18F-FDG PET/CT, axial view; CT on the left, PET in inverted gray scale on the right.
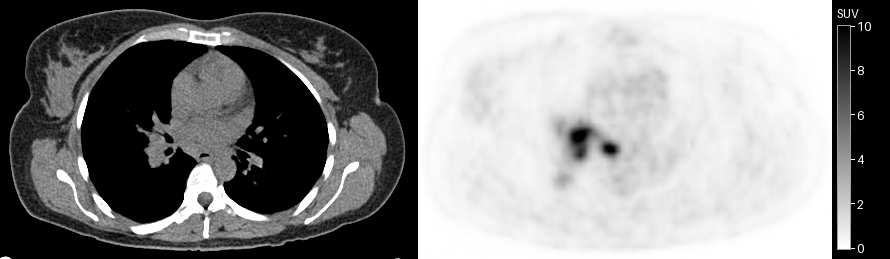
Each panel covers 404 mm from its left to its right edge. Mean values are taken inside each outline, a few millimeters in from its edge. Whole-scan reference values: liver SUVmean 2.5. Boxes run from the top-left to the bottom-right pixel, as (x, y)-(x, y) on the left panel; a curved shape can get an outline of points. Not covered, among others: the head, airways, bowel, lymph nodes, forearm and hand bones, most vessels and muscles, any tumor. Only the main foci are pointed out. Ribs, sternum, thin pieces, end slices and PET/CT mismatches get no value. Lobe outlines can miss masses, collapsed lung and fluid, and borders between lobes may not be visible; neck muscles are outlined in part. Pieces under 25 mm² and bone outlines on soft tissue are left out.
Thoracic level.
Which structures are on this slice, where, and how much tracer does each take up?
Lower lobe of the left lung, (225, 158)-(315, 213), mean SUV 0.8, well below the liver. The lower lobe of the right lung is at (82, 140)-(195, 222), mean SUV 0.8, well below the liver. Middle lobe of the right lung, (82, 52)-(184, 143), mean SUV 0.6, well below the liver. The upper lobe of the left lung is at (217, 46)-(328, 179), mean SUV 0.7, well below the liver. The upper lobe of the right lung is at (119, 40)-(204, 63). Left atrium: (189, 120)-(224, 142). Right atrium (171, 69)-(191, 106): mean SUV 1.6, below the liver. Aorta (188, 84)-(219, 110) and (214, 157)-(236, 180): mean SUV 1.6, below the liver. The right ventricular outflow tract where it becomes the main pulmonary artery is at (208, 61)-(244, 100), mean SUV 1.7, below the liver. Left paraspinal muscles, (211, 212)-(244, 233), mean SUV 0.9. Right paraspinal muscles, (172, 215)-(202, 236), mean SUV 1.1. Left scapula: outline (353, 162) (357, 162) (358, 165) (345, 176) (337, 196) (320, 214) (306, 223) (305, 221) (308, 218) (316, 214) (335, 195) (345, 168). The right scapula is at (57, 170)-(97, 219). Sternum: (187, 31)-(221, 45). The vertebrae (parts of two levels) are at outline (205, 164) (215, 177) (216, 197) (224, 207) (208, 208) (214, 195) (203, 190) (196, 195) (196, 202) (202, 210) (192, 211) (177, 222) (177, 217) (191, 203) (189, 175) (196, 167) and (203, 217)-(208, 237), mean SUV 1.7. Right ribs at (134, 35)-(145, 43) and (77, 95)-(87, 128) and (79, 158)-(87, 180) and outline (185, 192) (189, 201) (174, 221) (147, 233) (137, 233) (132, 230) (132, 228) (158, 223) (170, 217) (181, 207) and (94, 195)-(113, 217). Left ribs at (285, 63)-(319, 102) and (328, 124)-(335, 143) and (323, 157)-(332, 179) and outline (221, 187) (233, 202) (252, 214) (261, 215) (262, 219) (252, 219) (236, 213) (220, 198) (219, 189) and (294, 189)-(316, 214).
Focal uptake in the chest, right of the midline, next to the middle lobe of the right lung and the lower lobe of the right lung, at (139, 120)-(174, 162): peak above the display maximum of SUV 10. Focal uptake in the chest, near the midline, next to the lower lobe of the right lung, at (183, 153)-(199, 160): SUV up to 4.9 here.